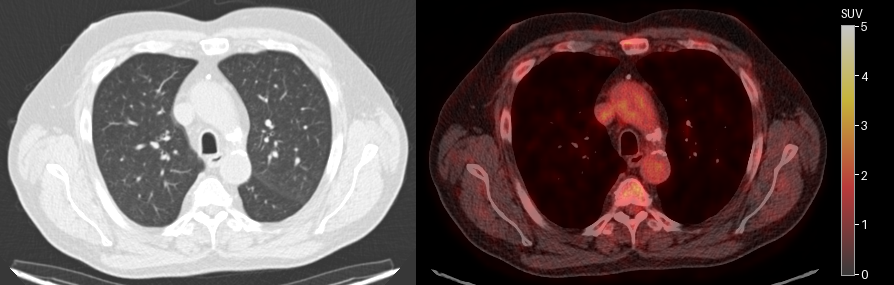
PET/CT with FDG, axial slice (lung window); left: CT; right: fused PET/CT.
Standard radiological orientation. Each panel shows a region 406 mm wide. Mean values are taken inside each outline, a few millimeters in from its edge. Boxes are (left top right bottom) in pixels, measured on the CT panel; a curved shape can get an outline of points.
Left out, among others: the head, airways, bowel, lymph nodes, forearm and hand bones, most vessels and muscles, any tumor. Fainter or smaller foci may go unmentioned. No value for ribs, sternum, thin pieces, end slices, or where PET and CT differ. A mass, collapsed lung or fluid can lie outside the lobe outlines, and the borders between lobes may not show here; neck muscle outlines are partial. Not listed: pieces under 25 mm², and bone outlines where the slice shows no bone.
Chest.
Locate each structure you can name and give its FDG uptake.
[{"structure": "left lower lobe", "location": "(238 175 305 221)", "uptake": "SUVmean 0.3"}, {"structure": "left upper lobe", "location": "(218 50 331 201)", "uptake": "SUVmean 0.4"}, {"structure": "right upper lobe", "location": "(92 53 205 226)", "uptake": "SUVmean 0.4"}, {"structure": "aorta", "location": "(190 82 236 132) and (220 150 249 183)", "uptake": "SUVmean 1.8"}, {"structure": "left deep back muscles", "location": "(218 224 249 249)", "uptake": "SUVmean 0.8"}, {"structure": "right deep back muscles", "location": "(178 225 208 249)", "uptake": "SUVmean 0.8"}, {"structure": "left scapula", "location": "outline 369,144 377,148 375,154 359,169 352,192 343,205 326,220 322,231 316,232 322,221 340,205 350,190 354,170 364,148"}, {"structure": "right scapula", "location": "outline 49,164 56,164 65,171 72,201 97,226 110,244 104,244 97,229 74,209 67,195 65,183 49,172 47,169"}, {"structure": "sternum", "location": "(201 39 228 54)"}, {"structure": "vertebrae (parts of two levels)", "location": "(195 179 228 206) and (195 212 208 217) and (217 212 226 215) and (195 215 226 241) and (227 219 240 229) and (183 224 192 234)", "uptake": "SUVmean 2.0"}, {"structure": "right ribs", "location": "(92 59 114 83) and (81 110 91 143) and (98 185 122 223) and outline 194,207 192,215 177,235 162,234 167,227 191,212"}, {"structure": "left ribs", "location": "(321 71 337 104) and (327 138 342 180) and (228 208 261 231)"}]